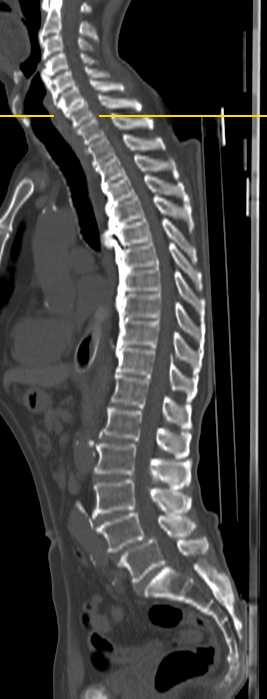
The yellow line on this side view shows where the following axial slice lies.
The line crosses the C7 vertebral body.
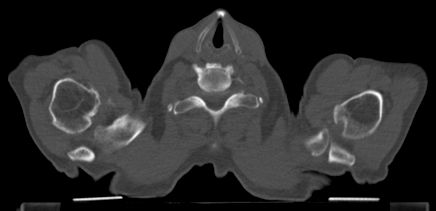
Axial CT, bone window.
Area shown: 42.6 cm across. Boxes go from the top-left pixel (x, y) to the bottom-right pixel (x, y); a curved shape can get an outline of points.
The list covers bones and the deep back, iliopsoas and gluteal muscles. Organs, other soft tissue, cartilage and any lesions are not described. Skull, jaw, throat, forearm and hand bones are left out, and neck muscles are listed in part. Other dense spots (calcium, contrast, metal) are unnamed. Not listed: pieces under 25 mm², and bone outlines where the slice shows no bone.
| Structure | Location |
|---|---|
| C7 vertebra | (193, 63) to (233, 91) |
| part of T1 | outline (237, 92) (255, 95) (258, 107) (230, 107) (216, 121) (202, 107) (193, 107) (182, 113) (173, 111) (174, 103) (191, 95) (201, 98) (207, 108) (218, 111) (227, 98) |
| left clavicle | (306, 128) to (328, 155) |
| right clavicle | (94, 115) to (143, 150) |
| left humerus | (333, 89) to (383, 139) |
| right humerus | (49, 76) to (100, 133) |
| left scapula | (327, 127) to (354, 165) |
| right scapula | (68, 145) to (94, 161) |
| left deep back muscles (part) | (222, 111) to (246, 142) |
| right deep back muscles (part) | (180, 111) to (209, 141) |